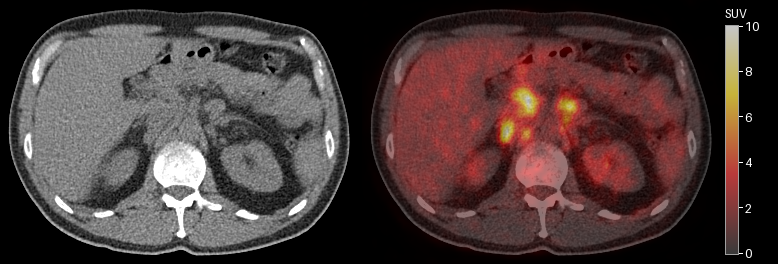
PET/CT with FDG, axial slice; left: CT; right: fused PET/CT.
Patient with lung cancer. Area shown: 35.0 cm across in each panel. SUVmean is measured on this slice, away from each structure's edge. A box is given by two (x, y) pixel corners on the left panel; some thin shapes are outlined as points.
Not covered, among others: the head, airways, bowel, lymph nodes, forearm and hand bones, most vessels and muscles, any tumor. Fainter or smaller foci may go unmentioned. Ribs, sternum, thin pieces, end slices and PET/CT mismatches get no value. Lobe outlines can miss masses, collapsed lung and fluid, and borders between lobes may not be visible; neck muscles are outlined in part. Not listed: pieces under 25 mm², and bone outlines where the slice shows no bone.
Abdominal level.
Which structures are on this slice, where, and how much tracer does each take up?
The left adrenal is at (216, 116)-(240, 125). Left kidney (221, 140)-(281, 192): mean SUV 2.1, similar to the liver. The right kidney is at (101, 148)-(138, 187). The liver is at (34, 28)-(198, 201), mean SUV 1.9. The pancreas is at (153, 62)-(238, 91), mean SUV 1.7, similar to the liver. Spleen, (295, 137)-(323, 184), mean SUV 1.9, similar to the liver. The stomach with its contents is at (173, 42)-(215, 68) and (219, 45)-(235, 55), mean SUV 1.9, similar to the liver. Aorta (179, 116)-(200, 138): mean SUV 1.9, similar to the liver. IVC (141, 99)-(170, 122): no mean, as the focus overlaps it. Left paraspinal muscles, (187, 209)-(263, 244), mean SUV 0.5. The right paraspinal muscles are at (96, 209)-(175, 241), mean SUV 0.6. The left psoas muscle is at (205, 174)-(212, 190). Right psoas muscle: (144, 169)-(155, 192). Vertebra (154, 153)-(205, 187) and outline (196, 193) (205, 201) (221, 207) (211, 209) (204, 204) (200, 206) (196, 200) (192, 201) (182, 211) (184, 236) (179, 236) (176, 208) (166, 206) (163, 196) (179, 202): mean SUV 1.9. The right ribs are at (33, 63)-(38, 81) and (25, 132)-(30, 156) and (54, 196)-(72, 212) and (94, 211)-(112, 216). The left ribs are at (325, 131)-(332, 155) and (290, 200)-(306, 215) and (238, 209)-(258, 218).
There is a focus of increased uptake at the edge of the IVC (peak above the display maximum of SUV 10), at (149, 85)-(177, 117).
There is increased uptake at (195, 95)-(215, 131), (137, 116)-(154, 143) and (159, 127)-(168, 141) (brightest of these: SUV up to 9.7 here).